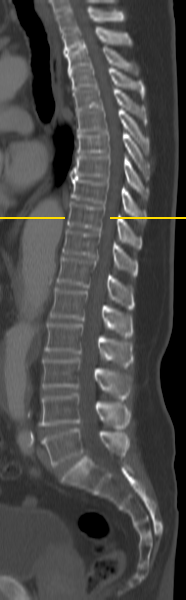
Sagittal CT along the spine; the yellow line, broken over the vertebra, marks the level of the next picture.
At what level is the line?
Level: T10.
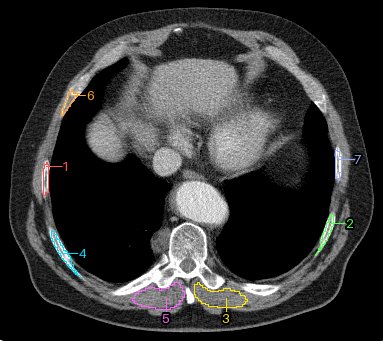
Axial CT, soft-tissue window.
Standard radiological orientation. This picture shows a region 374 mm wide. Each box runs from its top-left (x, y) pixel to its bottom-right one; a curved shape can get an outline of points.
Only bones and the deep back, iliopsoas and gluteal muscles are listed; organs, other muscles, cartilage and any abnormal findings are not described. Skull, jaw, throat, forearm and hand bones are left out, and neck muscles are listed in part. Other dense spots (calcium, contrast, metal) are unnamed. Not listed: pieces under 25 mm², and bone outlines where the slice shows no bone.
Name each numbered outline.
1: right 8th rib
2: left 9th rib
3: left deep back muscles
4: right 9th rib
5: right deep back muscles
6: right 7th rib
7: left 8th rib
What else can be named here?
Part of T9: (186, 288) to (193, 303)
T10 vertebra: (155, 224) to (220, 289)
Left 7th rib: (314, 94) to (325, 110)
Left 10th rib: (241, 284) to (277, 294)
Right 10th rib: outline (165, 256) (167, 262) (158, 267) (159, 272) (153, 281) (127, 294) (115, 294) (115, 291) (150, 272) (162, 262)